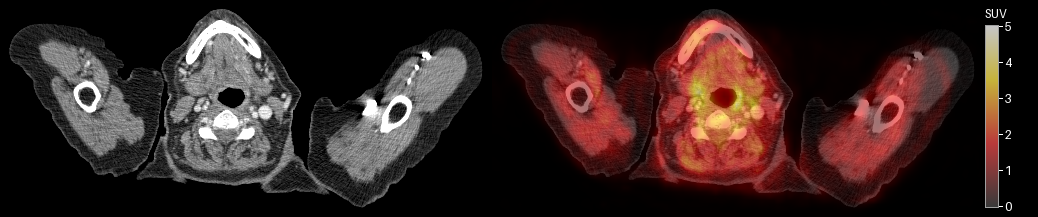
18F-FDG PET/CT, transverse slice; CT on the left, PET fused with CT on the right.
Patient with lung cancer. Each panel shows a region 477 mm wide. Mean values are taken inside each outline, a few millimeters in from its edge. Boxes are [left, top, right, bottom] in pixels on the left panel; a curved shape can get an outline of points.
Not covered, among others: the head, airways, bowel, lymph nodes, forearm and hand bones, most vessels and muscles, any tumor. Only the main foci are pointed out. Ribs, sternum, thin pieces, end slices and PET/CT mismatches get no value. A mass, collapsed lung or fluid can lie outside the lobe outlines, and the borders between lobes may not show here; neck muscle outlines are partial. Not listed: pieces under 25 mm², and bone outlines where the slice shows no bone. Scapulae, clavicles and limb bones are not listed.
Level of the middle cervical spine.
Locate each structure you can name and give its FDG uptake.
Cervical vertebra: [214, 110, 236, 128] and [199, 129, 215, 138] and [240, 129, 253, 138]; SUVmean 3.2